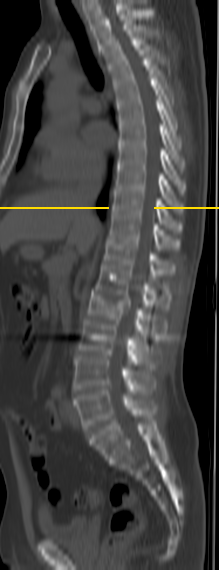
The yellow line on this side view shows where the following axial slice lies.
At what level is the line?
Level: T10.
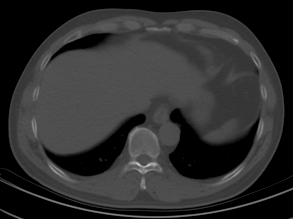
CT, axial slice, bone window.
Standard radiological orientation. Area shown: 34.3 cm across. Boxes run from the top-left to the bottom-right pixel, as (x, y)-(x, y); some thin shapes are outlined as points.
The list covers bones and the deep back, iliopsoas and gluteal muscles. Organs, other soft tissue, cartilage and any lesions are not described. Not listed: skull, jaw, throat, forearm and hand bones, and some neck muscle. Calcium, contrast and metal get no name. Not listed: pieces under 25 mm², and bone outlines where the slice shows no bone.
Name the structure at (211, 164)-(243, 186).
Left 10th rib.
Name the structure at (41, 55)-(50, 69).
Right 7th rib.
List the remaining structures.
Right 8th rib: (33, 87)-(38, 100)
T10 vertebra: (120, 128)-(160, 175)
Left 8th rib: (261, 85)-(266, 99)
Right 9th rib: (32, 118)-(36, 137)
Left deep back muscles: (147, 174)-(191, 198)
Right deep back muscles: (97, 172)-(138, 196)
Part of T9: (140, 180)-(145, 189)
Right 10th rib: (47, 162)-(74, 182)
Right 6th rib: (64, 37)-(72, 42)
Left 9th rib: (257, 119)-(262, 138)
Left 7th rib: (250, 53)-(260, 67)